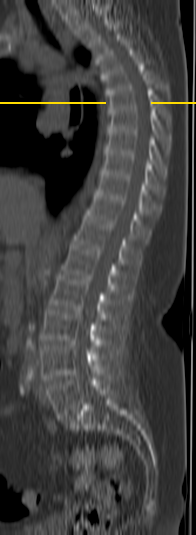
Sagittal CT along the spine; the yellow line, broken over the vertebra, marks the level of the next picture.
The line runs through the body of T6.
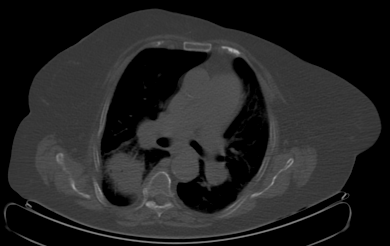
Transverse CT slice, bone window.
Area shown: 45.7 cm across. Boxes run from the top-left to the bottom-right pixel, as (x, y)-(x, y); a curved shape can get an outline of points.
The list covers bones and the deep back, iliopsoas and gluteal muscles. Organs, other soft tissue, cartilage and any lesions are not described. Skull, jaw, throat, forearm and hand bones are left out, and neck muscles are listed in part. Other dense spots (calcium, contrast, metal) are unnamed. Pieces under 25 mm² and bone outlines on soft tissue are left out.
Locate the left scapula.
At (250, 159)-(292, 197).
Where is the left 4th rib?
At (270, 121)-(274, 146).
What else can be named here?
Left 5th rib: (257, 159)-(267, 180)
T6 vertebra: (148, 172)-(170, 196) and (146, 203)-(172, 215)
Left 6th rib: (219, 197)-(243, 216)
Right 6th rib: (94, 180)-(103, 203)
Sternum: (183, 41)-(211, 50)
Left deep back muscles: (163, 210)-(185, 221)
Right 5th rib: (94, 149)-(98, 169)
Right 7th rib: (135, 192)-(147, 210)
Right scapula: outline (58, 154) (63, 155) (63, 161) (68, 165) (68, 169) (74, 177) (73, 181) (76, 188) (80, 192) (88, 195) (88, 197) (82, 195) (71, 186) (70, 180) (61, 167) (61, 164) (56, 160)
Right deep back muscles: (134, 209)-(155, 220)
Right 4th rib: (98, 100)-(108, 134)